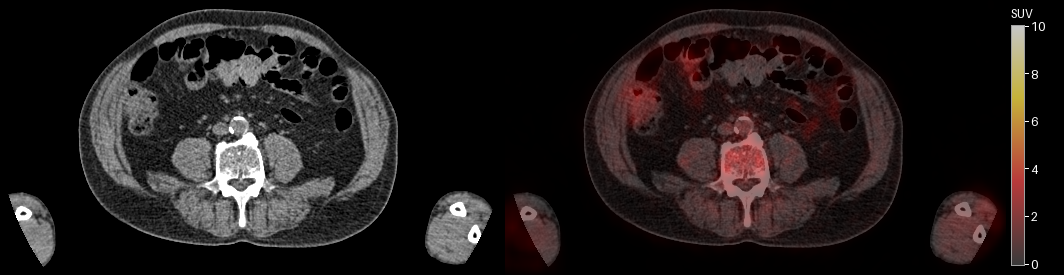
[18F]FDG PET/CT, transverse slice; CT on the left, PET fused with CT on the right.
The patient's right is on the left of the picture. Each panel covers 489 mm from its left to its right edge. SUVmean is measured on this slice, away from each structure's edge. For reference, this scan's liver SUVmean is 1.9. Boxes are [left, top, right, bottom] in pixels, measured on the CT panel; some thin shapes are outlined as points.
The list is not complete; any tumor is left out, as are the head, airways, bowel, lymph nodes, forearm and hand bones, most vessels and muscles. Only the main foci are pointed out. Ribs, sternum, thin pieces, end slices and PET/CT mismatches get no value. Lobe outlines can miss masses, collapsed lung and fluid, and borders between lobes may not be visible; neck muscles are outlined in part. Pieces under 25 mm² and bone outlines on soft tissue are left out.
Abdominal level.
| Structure | Location | Uptake |
|---|---|---|
| aorta | [229, 117, 248, 133] | SUVmean 1.5, below the liver |
| inferior vena cava | [212, 122, 227, 135] | - |
| left deep back muscles | [249, 193, 305, 233] | SUVmean 0.7 |
| right deep back muscles | [177, 193, 236, 233] | SUVmean 0.7 |
| left psoas | [265, 134, 299, 181] | SUVmean 0.6 |
| right psoas | [174, 139, 210, 179] | SUVmean 0.7 |
| vertebra | [205, 135, 273, 225] | SUVmean 2.3 |